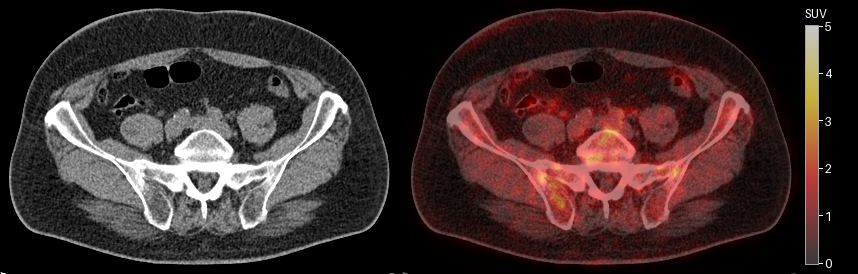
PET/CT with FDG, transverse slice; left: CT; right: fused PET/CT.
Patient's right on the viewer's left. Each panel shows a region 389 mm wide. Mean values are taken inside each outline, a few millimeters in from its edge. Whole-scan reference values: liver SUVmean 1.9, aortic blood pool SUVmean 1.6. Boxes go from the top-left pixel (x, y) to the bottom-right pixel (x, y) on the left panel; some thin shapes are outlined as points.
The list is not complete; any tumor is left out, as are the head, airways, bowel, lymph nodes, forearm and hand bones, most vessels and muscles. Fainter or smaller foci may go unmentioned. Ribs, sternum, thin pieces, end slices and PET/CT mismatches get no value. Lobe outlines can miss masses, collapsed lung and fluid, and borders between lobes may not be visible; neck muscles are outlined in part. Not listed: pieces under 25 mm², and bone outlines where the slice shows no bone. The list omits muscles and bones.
Pelvic level.
Left iliac artery at (208, 107) to (222, 118). The right iliac artery is at (173, 107) to (189, 122). The left iliac vein is at (188, 116) to (233, 138), SUVmean about 1.5, below the liver. Right common iliac vein (165, 118) to (182, 137): SUVmean about 1.2, below the liver.